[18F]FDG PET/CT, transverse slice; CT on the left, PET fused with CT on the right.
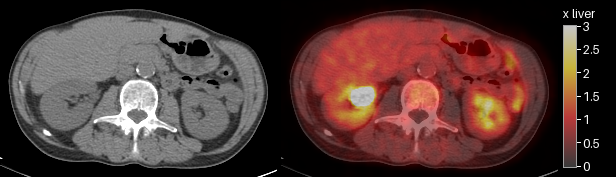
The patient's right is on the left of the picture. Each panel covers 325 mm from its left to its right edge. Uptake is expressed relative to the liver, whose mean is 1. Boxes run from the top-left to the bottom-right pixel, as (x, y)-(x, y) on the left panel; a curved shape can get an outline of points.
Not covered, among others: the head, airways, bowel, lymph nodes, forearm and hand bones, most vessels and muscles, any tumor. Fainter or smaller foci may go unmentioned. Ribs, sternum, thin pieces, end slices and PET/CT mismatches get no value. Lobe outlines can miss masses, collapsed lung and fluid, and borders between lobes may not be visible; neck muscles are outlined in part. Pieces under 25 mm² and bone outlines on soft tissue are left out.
Abdomen.
Outlined structures:
Left kidney: (181, 92)-(228, 138); mean uptake 1.5 times the liver's
Right kidney: (40, 80)-(91, 129); mean uptake 1.5 times the liver's
Liver: (31, 17)-(163, 93) and (169, 29)-(185, 38); here 1.0 times the whole liver's mean
Pancreas: (130, 47)-(154, 54)
Stomach: (159, 34)-(218, 73); mean uptake 0.8 times the liver's
Aorta: (136, 60)-(154, 77); mean uptake 0.8 times the liver's
Inferior vena cava: (117, 63)-(134, 78)
Left deep back muscles: (140, 132)-(187, 162); mean uptake 0.6 times the liver's
Right deep back muscles: (80, 126)-(131, 160); mean uptake 0.6 times the liver's
Left psoas: (160, 91)-(177, 122); mean uptake 0.4 times the liver's
Right psoas: (97, 88)-(116, 113); mean uptake 0.4 times the liver's
Vertebra: outline (136, 80) (153, 86) (157, 96) (154, 115) (175, 131) (162, 126) (148, 129) (143, 125) (137, 130) (134, 140) (134, 129) (130, 124) (122, 128) (109, 121) (94, 121) (101, 117) (118, 115) (122, 110) (122, 88) (129, 81); mean uptake 1.2 times the liver's
Right rib: (44, 130)-(49, 135)
On PET there is increased uptake at (195, 97)-(212, 127), in or next to the left kidney (peak uptake 2.7 times the liver's mean). On PET there is increased uptake at (64, 86)-(94, 116), in or next to the right kidney (peak above 3 times the liver's mean, the top of the scale).